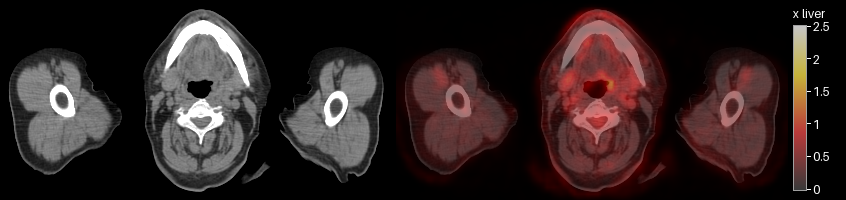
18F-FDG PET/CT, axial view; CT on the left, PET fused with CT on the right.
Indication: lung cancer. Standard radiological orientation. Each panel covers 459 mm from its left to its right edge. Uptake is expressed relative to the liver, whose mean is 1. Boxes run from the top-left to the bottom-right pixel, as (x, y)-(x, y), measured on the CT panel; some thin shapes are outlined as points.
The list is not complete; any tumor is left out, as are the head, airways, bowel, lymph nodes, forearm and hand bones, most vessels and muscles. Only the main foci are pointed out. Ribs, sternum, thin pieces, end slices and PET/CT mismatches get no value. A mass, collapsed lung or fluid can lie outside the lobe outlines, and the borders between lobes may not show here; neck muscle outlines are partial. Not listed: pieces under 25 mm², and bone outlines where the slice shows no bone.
Level of the middle cervical spine.
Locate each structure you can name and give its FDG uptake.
Left humerus (324, 92)-(346, 126): about 0.3 x liver. Right humerus (50, 85)-(74, 117): about 0.3 x liver. The cervical vertebra is at (177, 100)-(222, 142), about 0.6 x liver.